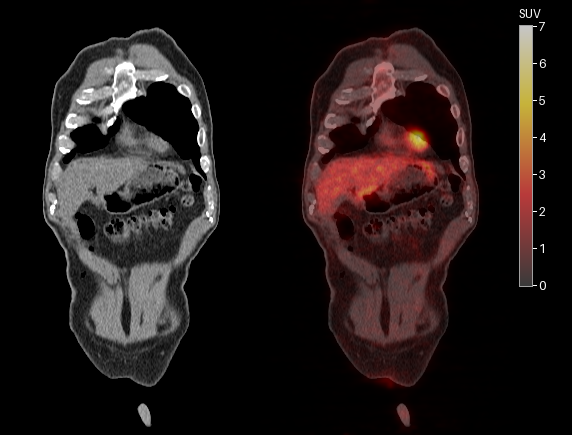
[18F]FDG PET/CT, coronal reformat; left: CT; right: fused PET/CT.
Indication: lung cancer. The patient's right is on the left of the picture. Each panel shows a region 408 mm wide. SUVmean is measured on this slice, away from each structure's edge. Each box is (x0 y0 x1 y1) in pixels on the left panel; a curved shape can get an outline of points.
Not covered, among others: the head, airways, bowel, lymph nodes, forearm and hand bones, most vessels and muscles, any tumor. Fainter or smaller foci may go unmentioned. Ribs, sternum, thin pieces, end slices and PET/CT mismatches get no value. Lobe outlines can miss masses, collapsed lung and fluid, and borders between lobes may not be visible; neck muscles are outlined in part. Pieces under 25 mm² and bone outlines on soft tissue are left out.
The plane lies in the front part of the trunk.
On this slice:
Liver: (57 157 148 215); SUVmean 2.3
Left lower lobe: (193 154 204 175)
Right middle lobe: (71 118 117 151) and (64 150 74 162)
Left upper lobe: (123 82 198 156); SUVmean 0.3
Stomach: (92 161 178 213); SUVmean 1.0
Myocardium: (152 133 170 153); peak SUV 6.0 in this picture
Right ventricle: (120 126 152 155)
Sternum: (111 62 135 111)
Right rib: (65 116 67 126)
Left ribs: (178 86 189 95) and (191 105 200 117) and (197 129 204 145) and (201 156 208 162)